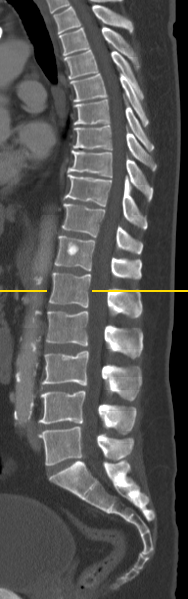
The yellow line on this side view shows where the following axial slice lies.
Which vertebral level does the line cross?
The slice is at L1.
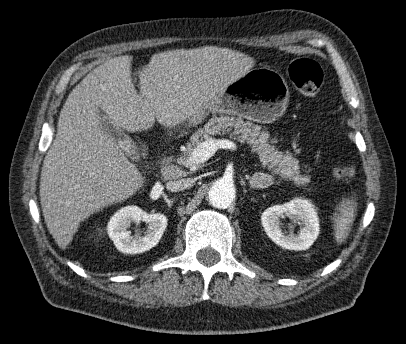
Transverse CT slice, soft-tissue window.
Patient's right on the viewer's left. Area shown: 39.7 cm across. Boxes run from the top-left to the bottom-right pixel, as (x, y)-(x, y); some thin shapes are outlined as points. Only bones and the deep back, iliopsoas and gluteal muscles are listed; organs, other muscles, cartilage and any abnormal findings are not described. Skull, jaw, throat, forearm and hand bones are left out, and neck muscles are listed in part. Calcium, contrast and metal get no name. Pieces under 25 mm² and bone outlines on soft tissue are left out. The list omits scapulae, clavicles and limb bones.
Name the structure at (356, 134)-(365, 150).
Left 9th rib.
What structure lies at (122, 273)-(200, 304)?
Right deep back muscles.
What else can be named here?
Left 11th rib: (321, 260)-(339, 275)
L1 vertebra: outline (201, 211) (214, 211) (226, 217) (231, 226) (232, 258) (254, 276) (235, 270) (229, 278) (228, 273) (216, 270) (206, 287) (206, 279) (197, 268) (189, 268) (185, 273) (177, 265) (158, 270) (153, 268) (183, 255) (187, 222)
Right 10th rib: (30, 200)-(37, 222)
Right 12th rib: (112, 276)-(132, 281)
Right 9th rib: (39, 125)-(51, 150)
Left 12th rib: (278, 279)-(295, 284)
Right 11th rib: (69, 263)-(86, 276)
Left 10th rib: (364, 203)-(372, 227)
Left deep back muscles: (212, 276)-(283, 307)
Left 8th rib: (348, 92)-(357, 107)